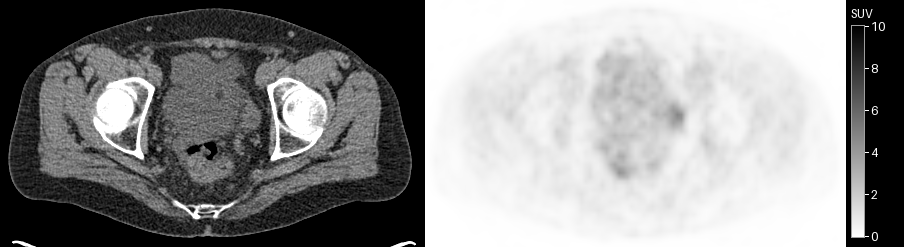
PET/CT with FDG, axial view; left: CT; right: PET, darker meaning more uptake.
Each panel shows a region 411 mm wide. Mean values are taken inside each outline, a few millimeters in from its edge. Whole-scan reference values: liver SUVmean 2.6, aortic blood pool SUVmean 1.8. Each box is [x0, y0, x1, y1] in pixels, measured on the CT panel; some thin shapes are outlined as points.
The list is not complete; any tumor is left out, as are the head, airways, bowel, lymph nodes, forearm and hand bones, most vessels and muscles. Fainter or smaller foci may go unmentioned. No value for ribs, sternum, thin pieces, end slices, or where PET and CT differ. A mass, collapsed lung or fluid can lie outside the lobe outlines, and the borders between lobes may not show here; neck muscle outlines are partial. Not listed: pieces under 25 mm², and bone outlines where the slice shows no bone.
Pelvis.
Outlined structures:
- Bladder: [231, 93, 260, 128]; SUV up to 4.7 here
- Left external iliac or femoral artery: [277, 59, 287, 68]
- Right external iliac or femoral artery: [139, 57, 149, 65]
- Left external iliac or femoral vein: [256, 62, 276, 85]; mean SUV 1.7, below the liver
- Right external iliac or femoral vein: [147, 63, 161, 82]
- Left gluteus maximus: outline 371,148 375,167 369,175 320,182 294,191 264,210 255,213 239,211 245,200 265,186 311,166 335,162; mean SUV 0.7
- Right gluteus maximus: outline 46,139 60,149 104,160 138,177 175,208 175,215 134,201 101,182 46,171 40,159; mean SUV 0.7
- Left gluteus medius: [331, 95, 376, 159]; mean SUV 0.9
- Right gluteus medius: [40, 82, 76, 150]; mean SUV 1.0
- Left gluteus minimus: outline 347,88 353,92 349,119 332,145 319,150 317,146 333,124 342,91; mean SUV 1.1
- Right gluteus minimus: outline 76,94 85,116 98,132 101,141 86,138 71,118 68,108; mean SUV 1.1
- Left iliopsoas muscle: [283, 54, 336, 81]; mean SUV 0.9
- Right iliopsoas muscle: [88, 48, 141, 76]; mean SUV 0.9
- Left iliac bone and acetabulum: [268, 77, 323, 159]; mean SUV 1.1
- Right iliac bone and acetabulum: [96, 77, 153, 158]; mean SUV 0.9
- Coccyx or lowest sacrum: outline 174,200 185,206 229,205 233,202 233,204 220,210 216,216 213,216 213,211 205,211 199,213 198,218 194,218 189,211 174,204
- Left femur: [283, 87, 328, 134]; mean SUV 0.5
- Right femur: [92, 89, 134, 125]; mean SUV 0.6
Increased uptake in or close to the bladder lies at [249, 111, 256, 119]; SUV up to 4.7 here.